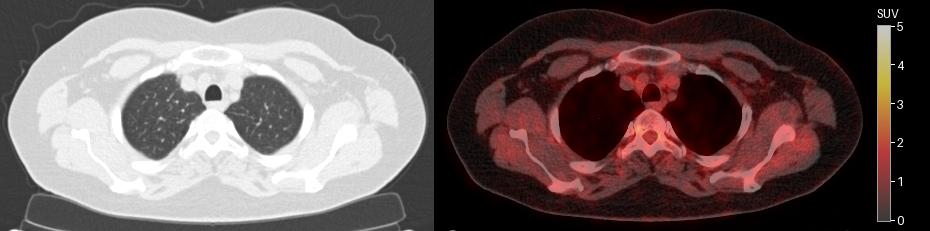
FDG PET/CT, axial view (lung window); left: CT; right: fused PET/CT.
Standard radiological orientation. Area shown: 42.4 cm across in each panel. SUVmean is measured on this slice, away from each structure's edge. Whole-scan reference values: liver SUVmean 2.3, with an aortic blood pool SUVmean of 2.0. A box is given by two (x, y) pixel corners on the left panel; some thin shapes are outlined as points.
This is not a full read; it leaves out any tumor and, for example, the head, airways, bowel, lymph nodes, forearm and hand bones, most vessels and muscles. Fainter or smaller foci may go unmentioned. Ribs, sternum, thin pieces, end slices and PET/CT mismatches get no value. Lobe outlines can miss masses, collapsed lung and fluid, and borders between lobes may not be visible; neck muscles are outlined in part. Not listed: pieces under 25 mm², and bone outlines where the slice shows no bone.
The slice passes through the chest.
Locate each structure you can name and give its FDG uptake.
The left upper lobe is at (225, 75)-(302, 154), SUVmean 0.4, well below the liver. Right upper lobe (121, 74)-(205, 159): SUVmean 0.4, well below the liver. The left deep back muscles are at (217, 152)-(247, 177), SUVmean 1.0. The right deep back muscles are at (177, 152)-(208, 177), SUVmean 0.8. Left scapula, outline (344, 124) (354, 125) (356, 137) (342, 144) (319, 172) (320, 188) (308, 191) (304, 180) (293, 179) (293, 176) (275, 179) (280, 171) (296, 172) (303, 167) (311, 170) (322, 162), SUVmean 1.4. Right scapula at outline (80, 129) (87, 130) (92, 153) (116, 177) (127, 182) (140, 177) (145, 186) (124, 191) (112, 189) (113, 180) (109, 173) (90, 155) (86, 142) (72, 135) (73, 130). Sternum at (182, 45)-(240, 65). The vertebra is at (181, 109)-(242, 157), SUVmean 1.7. Right ribs at (140, 66)-(163, 80) and (112, 109)-(122, 142) and (186, 123)-(194, 138) and outline (180, 149) (181, 154) (175, 155) (171, 162) (160, 170) (145, 172) (134, 167) (134, 163) (142, 163) (143, 161) (161, 163) (176, 154). Left ribs: (257, 66)-(279, 79) and (300, 106)-(313, 139) and (228, 123)-(237, 137) and (243, 146)-(290, 165).